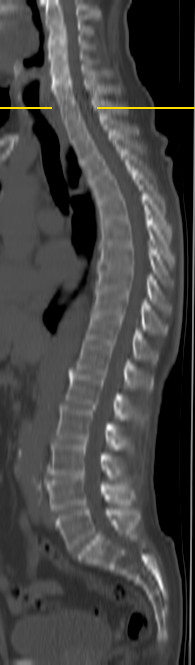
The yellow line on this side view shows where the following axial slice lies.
The line runs through the body of T1.
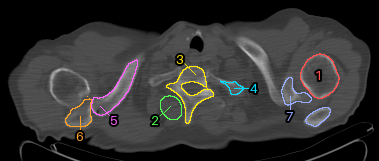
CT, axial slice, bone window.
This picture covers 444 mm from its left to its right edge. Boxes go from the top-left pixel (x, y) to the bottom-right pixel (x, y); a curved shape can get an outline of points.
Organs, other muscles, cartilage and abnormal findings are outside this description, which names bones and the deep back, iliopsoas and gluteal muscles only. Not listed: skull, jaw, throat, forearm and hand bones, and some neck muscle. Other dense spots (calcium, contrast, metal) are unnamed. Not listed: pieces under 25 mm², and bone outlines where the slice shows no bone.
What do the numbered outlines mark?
1: left humerus
2: right deep back muscles
3: T1 vertebra
4: left 1st rib
5: right clavicle
6: right scapula
7: left scapula
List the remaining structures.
Part of T2: (216, 98) to (223, 107)
Right 1st rib: (149, 74) to (168, 85)
Left clavicle: outline (241, 37) (254, 42) (264, 52) (270, 75) (284, 104) (278, 103) (271, 96) (261, 70) (239, 45) (238, 39)
Right humerus: (49, 67) to (89, 108)
Left deep back muscles: (195, 102) to (221, 125)